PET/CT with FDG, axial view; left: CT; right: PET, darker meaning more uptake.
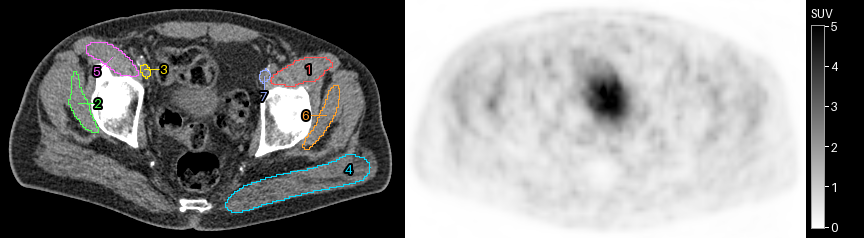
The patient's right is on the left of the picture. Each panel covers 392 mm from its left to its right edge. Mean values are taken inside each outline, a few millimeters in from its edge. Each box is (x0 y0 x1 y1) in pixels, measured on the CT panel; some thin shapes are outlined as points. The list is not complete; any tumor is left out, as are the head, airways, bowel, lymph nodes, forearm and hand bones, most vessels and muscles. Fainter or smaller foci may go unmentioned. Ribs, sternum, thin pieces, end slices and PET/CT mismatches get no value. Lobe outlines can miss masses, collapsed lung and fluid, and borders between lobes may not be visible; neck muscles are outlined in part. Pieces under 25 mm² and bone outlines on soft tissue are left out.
Pelvis.
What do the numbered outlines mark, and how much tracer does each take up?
1: left iliopsoas, SUVmean about 0.9
2: right gluteus minimus, SUVmean about 1.2
3: right external iliac or femoral vein
4: left gluteus maximus, SUVmean about 0.6
5: right iliopsoas, SUVmean about 1.0
6: left gluteus minimus, SUVmean about 0.9
7: left external iliac or femoral vein
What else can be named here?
Urinary bladder: (172 88 216 116); peak over SUV 5, where the scale ends
Left external iliac or femoral artery: (267 64 278 72)
Right external iliac or femoral artery: (136 56 144 64)
Right gluteus maximus: outline 50,136 138,174 161,194 164,206 158,210 150,209 128,200 104,184 54,172 43,166 39,158 40,148; SUVmean about 0.7
Left gluteus medius: (313 93 359 160); SUVmean about 1.0
Right gluteus medius: (40 70 76 138); SUVmean about 1.3
Left ilium and acetabulum: (256 87 310 156); SUVmean about 0.7
Right ilium and acetabulum: (93 64 142 147); SUVmean about 0.8
Coccyx or lowest sacrum: (180 199 210 210)
On PET there is increased uptake at (189 82 216 114), in or next to the urinary bladder (peak over SUV 5, where the scale ends).